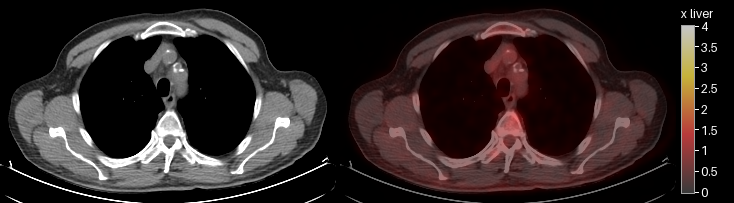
18F-FDG PET/CT, axial view; CT on the left, PET fused with CT on the right.
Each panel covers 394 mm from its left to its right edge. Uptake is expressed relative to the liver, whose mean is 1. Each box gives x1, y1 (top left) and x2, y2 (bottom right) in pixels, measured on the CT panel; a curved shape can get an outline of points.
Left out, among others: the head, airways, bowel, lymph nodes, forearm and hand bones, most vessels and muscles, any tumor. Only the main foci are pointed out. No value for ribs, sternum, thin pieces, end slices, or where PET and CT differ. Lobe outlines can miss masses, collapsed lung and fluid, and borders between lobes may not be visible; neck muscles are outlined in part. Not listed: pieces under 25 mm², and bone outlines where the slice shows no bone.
The slice passes through the chest.
| Structure | Location | Uptake |
|---|---|---|
| left lower lobe | x1=194 y1=136 x2=243 y2=153 | - |
| left upper lobe | x1=176 y1=36 x2=254 y2=143 | mean uptake 0.2 times the liver's |
| right upper lobe | x1=80 y1=36 x2=163 y2=157 | mean uptake 0.2 times the liver's |
| left deep back muscles | x1=172 y1=155 x2=194 y2=172 | mean uptake 0.3 times the liver's |
| right deep back muscles | x1=142 y1=155 x2=164 y2=174 | mean uptake 0.3 times the liver's |
| left scapula | outline 278,117 288,118 287,126 279,126 276,129 272,141 245,162 243,171 233,172 248,156 269,142 | - |
| right scapula | outline 52,127 61,127 68,146 93,162 106,177 104,179 99,178 95,167 72,153 61,136 52,136 49,132 | - |
| sternum | x1=143 y1=22 x2=185 y2=37 | - |
| vertebrae (parts of two levels) | x1=156 y1=112 x2=182 y2=136 and outline 159,139 168,149 178,140 180,148 172,152 162,150 149,161 142,162 144,156 156,146 and x1=182 y1=151 x2=194 y2=163 and x1=164 y1=153 x2=173 y2=171 | mean uptake 1.0 times the liver's |
| right ribs | x1=94 y1=42 x2=108 y2=58 and x1=73 y1=94 x2=79 y2=113 and x1=80 y1=129 x2=91 y2=145 and outline 153,131 157,139 140,160 112,167 100,159 100,157 124,159 137,154 149,143 | - |
| left ribs | x1=227 y1=43 x2=247 y2=69 and x1=254 y1=99 x2=260 y2=118 and outline 183,134 186,143 192,149 203,156 214,159 219,164 213,165 196,160 184,146 181,139 and x1=236 y1=137 x2=250 y2=153 | - |